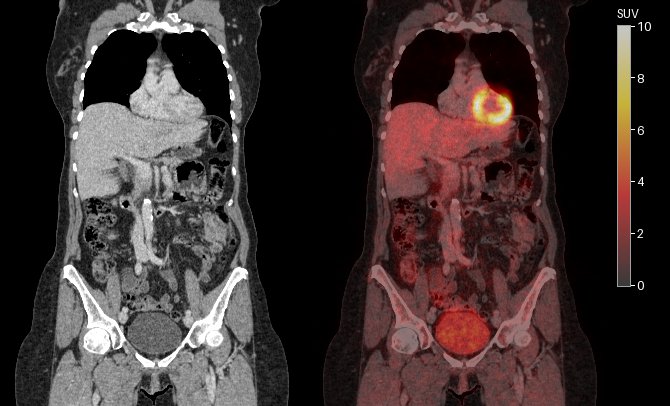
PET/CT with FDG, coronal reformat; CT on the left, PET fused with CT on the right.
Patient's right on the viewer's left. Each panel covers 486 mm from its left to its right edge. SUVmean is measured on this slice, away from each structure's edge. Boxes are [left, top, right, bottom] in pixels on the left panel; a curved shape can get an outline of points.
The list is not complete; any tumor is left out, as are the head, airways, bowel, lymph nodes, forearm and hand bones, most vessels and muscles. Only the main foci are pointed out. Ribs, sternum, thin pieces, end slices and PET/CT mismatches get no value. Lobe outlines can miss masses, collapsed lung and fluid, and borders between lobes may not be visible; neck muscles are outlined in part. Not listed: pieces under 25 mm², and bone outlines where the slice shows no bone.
The plane lies in the middle of the trunk.
The urinary bladder is at [128, 313, 180, 352], peak SUV 5.1 in this picture. The right kidney is at [112, 199, 116, 202]. Liver [75, 109, 207, 199]: SUVmean about 2.4. The left lower lobe is at [206, 98, 231, 125], SUVmean about 0.5, well below the liver. The right middle lobe is at [82, 66, 139, 106], SUVmean about 0.3, well below the liver. Left upper lobe [162, 31, 228, 107]: SUVmean about 0.4, well below the liver. Right upper lobe [88, 30, 156, 83]: SUVmean about 0.3, well below the liver. Pancreas, [157, 156, 181, 166] and [135, 169, 148, 187], SUVmean about 1.6, below the liver. The stomach is at [170, 140, 201, 159], SUVmean about 1.2, below the liver. Myocardium, [162, 92, 203, 122], SUVmean about 8.0, well above the liver. Right atrium [129, 84, 149, 113]: SUVmean about 1.3, below the liver. The left ventricle is at [173, 96, 197, 118], SUVmean about 4.1, above the liver. The right ventricle is at [144, 97, 169, 120], SUVmean about 1.7, below the liver. The aorta is at [142, 198, 152, 238] and [143, 66, 158, 95] and [147, 58, 153, 63], SUVmean about 1.5, below the liver. The left common iliac artery is at [147, 243, 163, 264]. Left external iliac artery: [185, 309, 189, 314]. Right iliac artery: [134, 261, 141, 273]. Right external iliac artery: [122, 307, 127, 311]. The left external iliac or femoral vein is at [183, 315, 191, 326]. Left common iliac vein: [140, 248, 147, 261]. Right external iliac or femoral vein: [118, 312, 127, 322]. Right common iliac vein: [135, 248, 141, 258]. The inferior vena cava is at [131, 213, 144, 247] and [132, 186, 139, 193], SUVmean about 1.5, below the liver. Portal and splenic vein, outline 110,154 128,155 146,162 150,167 150,177 147,179 143,177 140,171 128,160 and [161, 166, 171, 184], SUVmean about 2.1, similar to the liver. The main pulmonary artery is at [161, 68, 178, 92], SUVmean about 1.7, below the liver. The left gluteus medius is at [237, 282, 250, 328], SUVmean about 1.1. Right gluteus medius [56, 288, 72, 335]: SUVmean about 0.9. Left gluteus minimus [226, 287, 238, 332]: SUVmean about 1.1. Right gluteus minimus [72, 285, 83, 329]: SUVmean about 0.8. Left iliopsoas, [185, 271, 230, 317] and [211, 342, 230, 367], SUVmean about 1.1. Right iliopsoas [84, 273, 120, 317] and [82, 355, 94, 371]: SUVmean about 1.1. Left hip bone outline 237,266 244,268 247,272 245,277 241,277 233,285 222,312 221,324 209,328 203,337 203,341 197,346 190,346 185,342 165,366 157,365 159,360 167,357 178,348 194,322 202,319 211,311 234,268: SUVmean about 1.5. Right ilium and acetabulum outline 68,263 74,267 85,288 101,311 116,322 124,338 123,345 117,348 112,347 112,338 109,335 108,337 102,331 91,330 87,326 87,312 81,293 67,277 63,277 63,266: SUVmean about 1.4. Right pubic bone at [135, 353, 153, 366]. The left clavicle is at [168, 13, 178, 22]. Right clavicle at [139, 13, 148, 22]. Left femur at [206, 330, 222, 346]. Right femur [83, 328, 109, 354]: SUVmean about 0.9. Sternum: [143, 21, 174, 31]. Right ribs at [127, 23, 133, 30] and [108, 29, 116, 33] and [91, 45, 95, 53] and [85, 61, 90, 67] and [81, 72, 83, 78] and [80, 89, 83, 100] and [78, 111, 81, 119] and [73, 131, 77, 138] and [73, 163, 75, 170] and [73, 188, 77, 195]. Left ribs: [186, 24, 193, 31] and [201, 29, 207, 33] and [218, 45, 224, 52] and [223, 61, 228, 67] and [227, 74, 231, 80] and [229, 89, 233, 98] and [230, 111, 234, 118] and [232, 133, 236, 140] and [232, 167, 235, 174] and [229, 199, 232, 204].
Increased uptake in or close to the urinary bladder lies at [131, 326, 149, 344], [152, 327, 157, 334] and [160, 342, 167, 348]; highest among them: peak SUV 5.1 in this picture.